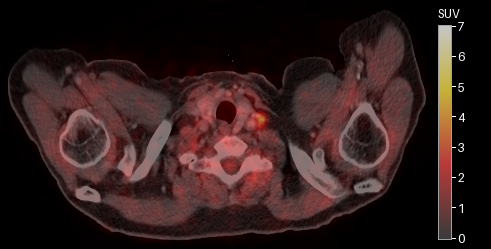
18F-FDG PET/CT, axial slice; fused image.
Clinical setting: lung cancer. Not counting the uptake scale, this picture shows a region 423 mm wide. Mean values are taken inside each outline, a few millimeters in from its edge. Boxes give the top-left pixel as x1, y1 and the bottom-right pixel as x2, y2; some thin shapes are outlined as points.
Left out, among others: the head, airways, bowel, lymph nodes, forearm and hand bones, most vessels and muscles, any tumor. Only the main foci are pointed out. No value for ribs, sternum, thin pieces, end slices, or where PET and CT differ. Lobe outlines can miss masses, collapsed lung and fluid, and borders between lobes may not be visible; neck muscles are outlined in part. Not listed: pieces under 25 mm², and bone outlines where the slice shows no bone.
Level of the thoracic inlet.
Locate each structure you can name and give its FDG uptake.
Left thyroid lobe: x1=234 y1=100 x2=251 y2=131. Right thyroid lobe x1=197 y1=95 x2=214 y2=124: SUVmean 1.5. Left deep back muscles x1=240 y1=174 x2=265 y2=201: SUVmean 1.4. Right deep back muscles x1=193 y1=176 x2=223 y2=202: SUVmean 1.1. Left clavicle, outline 292,148 303,152 316,167 335,178 344,193 329,196 309,182 299,170, SUVmean 0.6. Right clavicle outline 164,122 168,123 169,131 148,172 134,182 126,182 125,179 143,160 154,134: SUVmean 0.3. Left humerus, x1=339 y1=101 x2=388 y2=169, SUVmean 0.4. Right humerus x1=59 y1=109 x2=109 y2=168: SUVmean 0.5. Left scapula, x1=354 y1=178 x2=380 y2=192 and x1=313 y1=151 x2=324 y2=170, SUVmean 0.3. Right scapula x1=118 y1=148 x2=134 y2=177 and x1=75 y1=186 x2=99 y2=201: SUVmean 0.8. The vertebrae (parts of two levels) are at x1=215 y1=137 x2=246 y2=156 and outline 218,155 217,161 227,176 236,176 244,160 253,155 268,160 271,167 244,171 231,184 211,171 189,167 193,160 214,159, SUVmean 1.6. Right rib at x1=180 y1=154 x2=194 y2=162.
A focus of increased uptake lies in the lower neck, left of the midline, at x1=257 y1=115 x2=264 y2=124; peak SUV 4.0 in this picture.